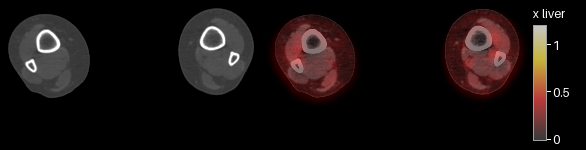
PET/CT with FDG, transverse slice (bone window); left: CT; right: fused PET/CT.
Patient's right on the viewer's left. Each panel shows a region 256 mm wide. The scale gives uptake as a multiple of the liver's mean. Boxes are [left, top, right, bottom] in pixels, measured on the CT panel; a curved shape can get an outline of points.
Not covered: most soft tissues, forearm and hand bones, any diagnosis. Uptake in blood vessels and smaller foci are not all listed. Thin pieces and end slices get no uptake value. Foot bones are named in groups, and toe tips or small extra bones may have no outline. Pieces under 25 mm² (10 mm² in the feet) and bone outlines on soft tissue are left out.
The slice passes through the lower legs.
Left fibula at [228, 51, 239, 66]. Right fibula: [25, 59, 37, 72]. The left tibia is at [199, 25, 225, 51], about 0.1 x liver. Right tibia [35, 29, 60, 53]: about 0.1 x liver.